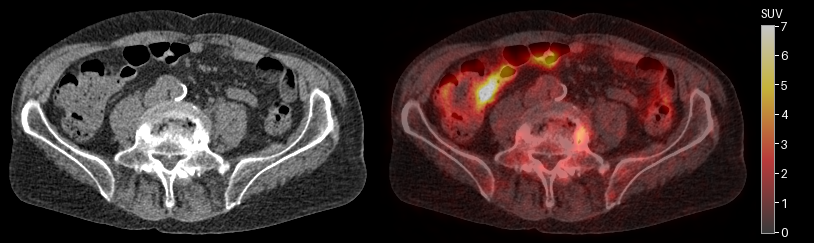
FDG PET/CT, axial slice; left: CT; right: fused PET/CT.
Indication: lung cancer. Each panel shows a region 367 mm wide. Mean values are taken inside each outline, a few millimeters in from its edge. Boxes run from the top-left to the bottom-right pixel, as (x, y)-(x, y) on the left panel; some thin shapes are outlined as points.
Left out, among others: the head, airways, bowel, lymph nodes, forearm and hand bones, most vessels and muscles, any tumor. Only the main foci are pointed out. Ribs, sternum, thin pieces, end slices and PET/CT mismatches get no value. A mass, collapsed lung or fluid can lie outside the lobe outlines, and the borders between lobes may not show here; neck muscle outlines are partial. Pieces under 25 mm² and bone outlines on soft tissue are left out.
The slice passes through the pelvis.
Left common iliac artery at (171, 83)-(185, 99). The right common iliac artery is at (155, 76)-(176, 90). Right common iliac vein: (143, 89)-(159, 107). The left paraspinal muscles are at (177, 183)-(219, 219), mean SUV 0.8. The right paraspinal muscles are at (118, 176)-(164, 218), mean SUV 0.8. Left gluteus medius outline (328, 137) (333, 140) (330, 153) (318, 167) (289, 179) (270, 192) (249, 195) (249, 188) (260, 177) (307, 153): mean SUV 0.7. Right gluteus medius outline (38, 142) (84, 169) (91, 184) (83, 184) (46, 158) (38, 150): mean SUV 0.6. The left iliopsoas muscle is at (212, 102)-(245, 144) and outline (305, 114) (304, 125) (298, 138) (281, 152) (270, 155) (254, 153) (269, 143) (284, 140) (297, 128), mean SUV 0.9. Right psoas muscle, (111, 97)-(141, 141), mean SUV 1.0. Left iliac bone outline (315, 86) (327, 94) (330, 102) (333, 120) (330, 133) (302, 152) (266, 168) (247, 186) (239, 204) (226, 208) (226, 189) (240, 160) (273, 156) (299, 138) (308, 121) (309, 94): mean SUV 1.0. Right iliac bone outline (29, 99) (39, 102) (45, 121) (63, 142) (81, 153) (97, 157) (110, 168) (114, 179) (110, 201) (101, 195) (95, 180) (77, 162) (23, 128) (21, 109): mean SUV 0.8. Sacrum: (218, 162)-(228, 173). Vertebrae (parts of two levels) outline (143, 125) (148, 126) (152, 136) (159, 136) (171, 125) (175, 132) (188, 139) (195, 131) (205, 132) (207, 147) (222, 161) (205, 170) (195, 168) (191, 175) (184, 168) (178, 168) (171, 182) (173, 204) (169, 207) (166, 205) (165, 185) (156, 173) (115, 161) (118, 153) (135, 144) (137, 131) and (177, 169)-(185, 176): mean SUV 1.8.
There is increased uptake outside the named organs at (95, 66)-(131, 106) and (155, 53)-(175, 66) (highest among them: peak above the display maximum of SUV 7).